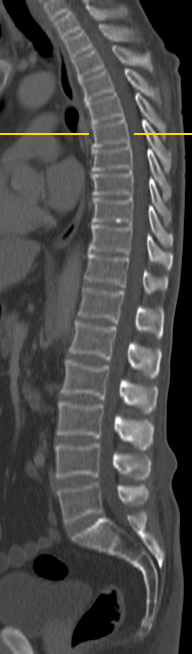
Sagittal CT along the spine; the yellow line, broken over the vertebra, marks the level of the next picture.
Level: T6.
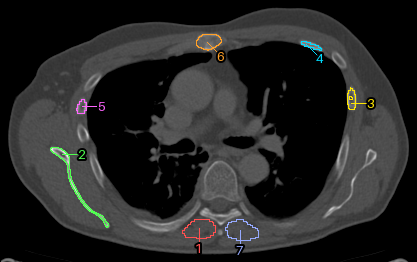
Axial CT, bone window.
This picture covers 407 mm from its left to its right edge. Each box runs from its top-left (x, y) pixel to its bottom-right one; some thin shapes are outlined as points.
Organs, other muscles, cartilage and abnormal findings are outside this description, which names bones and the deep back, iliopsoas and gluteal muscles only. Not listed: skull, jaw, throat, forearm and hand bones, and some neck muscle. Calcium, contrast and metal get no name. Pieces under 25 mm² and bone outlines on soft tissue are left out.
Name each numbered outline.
1: right deep back muscles
2: right scapula
3: left 5th rib
4: left 3rd rib
5: right 4th rib
6: sternum
7: left deep back muscles
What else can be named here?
T6 vertebra: (202, 161) to (238, 201) and (201, 210) to (240, 224)
Left 4th rib: (331, 53) to (346, 69)
Left 6th rib: (336, 137) to (347, 181)
Right 3rd rib: (84, 74) to (100, 90)
Right 5th rib: (77, 125) to (89, 141)
Right 6th rib: (90, 154) to (103, 187)
Right 7th rib: outline (197, 201) (200, 202) (199, 207) (173, 230) (148, 229) (134, 221) (159, 224) (172, 222) (188, 213)
Left scapula: outline (369, 149) (376, 153) (376, 157) (356, 176) (351, 196) (339, 208) (324, 216) (332, 206) (339, 205) (349, 195) (351, 180) (363, 165) (366, 152)